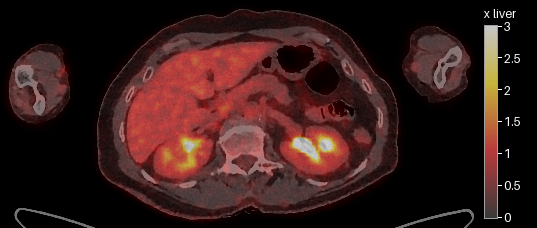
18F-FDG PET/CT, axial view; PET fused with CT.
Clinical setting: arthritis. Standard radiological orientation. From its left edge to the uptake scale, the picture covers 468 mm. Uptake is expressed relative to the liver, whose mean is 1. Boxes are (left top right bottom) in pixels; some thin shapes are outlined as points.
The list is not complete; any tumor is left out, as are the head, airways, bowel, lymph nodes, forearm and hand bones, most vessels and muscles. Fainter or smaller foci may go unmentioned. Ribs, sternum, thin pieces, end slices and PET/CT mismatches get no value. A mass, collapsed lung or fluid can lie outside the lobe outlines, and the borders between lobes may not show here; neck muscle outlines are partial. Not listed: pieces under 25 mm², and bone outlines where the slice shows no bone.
Abdominal level.
| Structure | Location | Uptake |
|---|---|---|
| left kidney | (281 125 349 174) | mean uptake 1.3 times the liver's |
| right kidney | (153 133 210 177) | mean uptake 1.3 times the liver's |
| liver | (127 41 278 161) | mean uptake on this slice 1.0 times the whole liver's mean |
| pancreas | (227 73 290 104) | mean uptake 0.7 times the liver's |
| stomach | (259 42 320 78) | mean uptake 0.2 times the liver's |
| aorta | (244 102 260 120) | mean uptake 0.9 times the liver's |
| inferior vena cava | (213 109 227 120) | - |
| left deep back muscles | (255 171 309 202) | mean uptake 0.2 times the liver's |
| right deep back muscles | (181 177 245 206) | mean uptake 0.2 times the liver's |
| left psoas | (267 143 274 153) | - |
| right psoas | (217 150 220 158) | - |
| left humerus | (434 44 461 88) | mean uptake 0.2 times the liver's |
| right humerus | (15 64 45 114) | mean uptake 0.1 times the liver's |
| vertebra | (221 128 280 180) | mean uptake 0.6 times the liver's |
| right ribs | (143 68 152 81) and (126 86 132 101) and (120 123 123 141) and (143 171 155 182) and (181 180 196 187) | - |
| left ribs | (343 60 353 75) and (363 80 371 93) and (378 108 382 127) and (350 160 365 176) and (307 179 325 186) | - |
Increased uptake in or close to the left kidney lies at (292 137 318 161) and (318 138 333 151); highest among them: peak above 3 times the liver's mean, the top of the scale. On PET there is increased uptake at (182 139 199 152), in or next to the right kidney (peak above 3 times the liver's mean, the top of the scale).